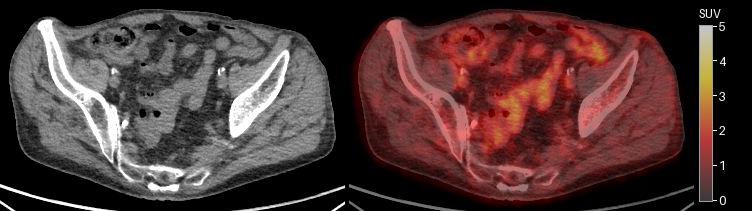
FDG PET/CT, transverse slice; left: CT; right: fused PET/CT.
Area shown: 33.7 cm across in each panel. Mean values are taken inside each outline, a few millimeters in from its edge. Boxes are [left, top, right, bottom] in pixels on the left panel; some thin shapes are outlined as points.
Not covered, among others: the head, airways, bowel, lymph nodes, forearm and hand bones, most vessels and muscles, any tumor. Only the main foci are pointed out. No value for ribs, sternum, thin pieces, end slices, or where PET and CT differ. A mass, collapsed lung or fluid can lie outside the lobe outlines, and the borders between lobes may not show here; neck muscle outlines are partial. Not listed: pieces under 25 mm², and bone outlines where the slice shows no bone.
Pelvis.
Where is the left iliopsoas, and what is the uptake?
Outline 280,41 285,46 265,71 241,92 233,92 227,82 230,68 259,61; SUVmean about 0.8.
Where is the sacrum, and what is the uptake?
Outline 119,142 123,155 137,166 165,166 187,172 206,168 208,174 198,185 191,184 183,174 177,178 178,187 174,191 150,189 148,176 141,181 129,181 119,170 and [113, 111, 120, 136]; SUVmean about 1.0.
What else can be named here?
Right iliac artery: [111, 69, 117, 74]
Left external iliac vein: [217, 75, 226, 88]
Right gluteus minimus: outline 36,38 41,44 48,75 76,105 78,113 44,89 34,76 31,49; SUVmean about 0.7
Right gluteus medius: outline 21,55 27,61 33,84 87,129 90,140 76,138 53,120 40,119 28,111 14,78 15,63; SUVmean about 0.9
Right ilium: outline 46,19 51,22 68,73 78,83 99,94 112,110 117,144 109,157 103,153 83,110 57,86 51,75 45,42 37,27; SUVmean about 1.2
Right iliopsoas: [62, 51, 107, 90]; SUVmean about 0.8
Right gluteus maximus: outline 43,121 54,125 71,141 113,167 120,179 49,149 37,128 37,124; SUVmean about 0.8
Left external iliac artery: [218, 68, 224, 75]
Right iliac vein: [109, 76, 119, 87]
Left gluteus medius: outline 308,62 314,65 321,80 321,108 317,117 287,139 248,147 275,116 298,98 304,87; SUVmean about 0.9
Left gluteus maximus: outline 312,129 317,132 318,140 308,151 245,169 216,184 207,183 212,174 238,157 280,144; SUVmean about 0.8
Left ilium: outline 285,50 288,51 288,60 279,91 247,128 233,137 229,127 231,105; SUVmean about 1.2
Left gluteus minimus: outline 297,56 304,57 307,62 294,97 265,123 257,126 256,118 282,92 290,64; SUVmean about 0.9